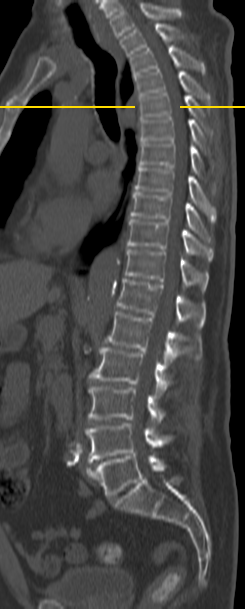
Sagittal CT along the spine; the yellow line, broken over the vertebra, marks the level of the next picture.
Level: T5.
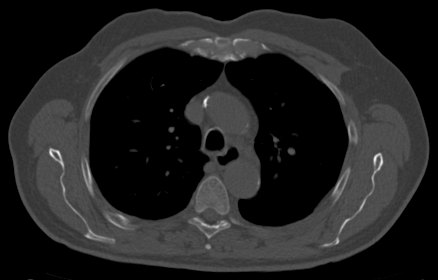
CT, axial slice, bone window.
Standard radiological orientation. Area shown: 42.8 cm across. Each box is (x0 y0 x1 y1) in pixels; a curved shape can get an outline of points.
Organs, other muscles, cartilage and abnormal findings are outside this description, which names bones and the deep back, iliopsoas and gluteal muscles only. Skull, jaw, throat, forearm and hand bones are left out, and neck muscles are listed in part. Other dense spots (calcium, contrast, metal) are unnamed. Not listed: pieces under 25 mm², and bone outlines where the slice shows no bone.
Structures:
- T5 vertebra: (196 176 229 215) and (188 218 230 237)
- Left 3rd rib: (321 76 344 104)
- Left 4th rib: (348 122 357 144)
- Left 5th rib: (331 168 349 206)
- Right 3rd rib: outline 119,64 121,66 110,77 103,89 99,91 90,108 89,116 85,120 85,110 91,94 108,71
- Right 4th rib: (82 157 93 196)
- Right 5th rib: (107 213 135 229)
- Sternum: (207 38 240 60)
- Left scapula: outline 377,153 381,154 383,163 374,175 372,192 361,210 344,225 339,234 339,241 333,245 323,246 336,237 343,222 358,210 371,190 373,157
- Right scapula: outline 50,148 61,154 64,163 62,181 68,202 94,233 111,237 113,242 85,236 84,222 63,196 60,183 62,167 49,154
- Left deep back muscles: (214 230 253 253)
- Right deep back muscles: (165 227 203 249)